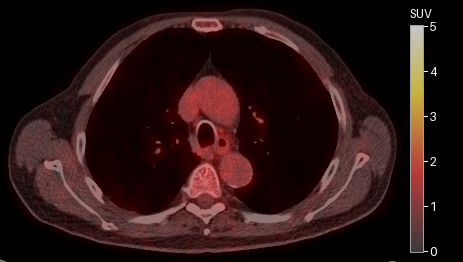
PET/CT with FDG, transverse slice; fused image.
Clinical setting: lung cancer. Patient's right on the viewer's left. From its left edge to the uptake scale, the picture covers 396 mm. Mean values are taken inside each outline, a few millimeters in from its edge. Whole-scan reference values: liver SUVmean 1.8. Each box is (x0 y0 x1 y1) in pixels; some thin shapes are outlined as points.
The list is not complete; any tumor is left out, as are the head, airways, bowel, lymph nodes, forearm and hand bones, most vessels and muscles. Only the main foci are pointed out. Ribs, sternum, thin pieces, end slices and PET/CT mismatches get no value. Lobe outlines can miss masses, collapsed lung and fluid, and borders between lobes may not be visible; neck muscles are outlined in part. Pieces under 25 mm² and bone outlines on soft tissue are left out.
Thoracic level.
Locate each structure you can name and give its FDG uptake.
On this slice:
Lower lobe of the left lung: (236 168 322 212); mean SUV 0.3, well below the liver
Lower lobe of the right lung: outline 188,173 172,200 158,209 145,212 128,209 114,201 114,198 153,193
Upper lobe of the left lung: (206 30 336 178); mean SUV 0.3, well below the liver
Upper lobe of the right lung: (86 30 207 198); mean SUV 0.3, well below the liver
Aorta: (197 77 239 124) and (220 151 252 187); mean SUV 1.3, below the liver
Left paraspinal muscles: (213 213 244 232); mean SUV 0.7
Right paraspinal muscles: (170 214 201 232); mean SUV 0.6
Left scapula: outline 359,153 365,154 368,158 354,170 343,190 309,220 305,220 306,215 320,208 344,185
Right scapula: outline 55,160 61,163 64,179 70,189 104,221 113,224 115,228 102,227 99,217 82,205 67,189 60,173 45,166 46,161
Sternum: (192 19 221 32)
Vertebra: (186 164 221 197) and (186 204 224 221); mean SUV 1.4
Right ribs: (93 62 116 103) and (77 133 84 164) and (86 179 102 203) and (134 204 183 221)
Left ribs: (263 31 298 52) and (330 85 344 129) and (319 159 338 192) and (246 214 287 221)